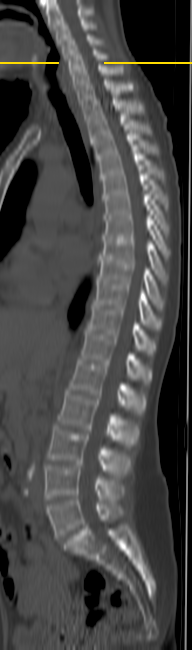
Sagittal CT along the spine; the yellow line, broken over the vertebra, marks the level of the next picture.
The line runs through the body of C5.
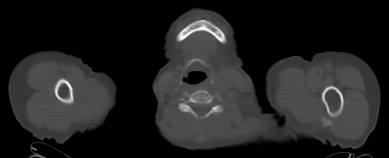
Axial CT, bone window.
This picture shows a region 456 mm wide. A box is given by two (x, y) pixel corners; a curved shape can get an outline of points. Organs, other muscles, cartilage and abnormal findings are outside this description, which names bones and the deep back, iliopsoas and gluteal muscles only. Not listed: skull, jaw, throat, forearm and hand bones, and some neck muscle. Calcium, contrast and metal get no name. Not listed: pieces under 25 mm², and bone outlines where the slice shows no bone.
C5: (179, 90)-(221, 103) and (179, 103)-(196, 115) and (205, 110)-(221, 117). Part of C6: (211, 105)-(222, 110). Left humerus at (322, 85)-(343, 116). The right humerus is at (54, 78)-(73, 103). The left scapula is at (324, 119)-(330, 123). Left paraspinal muscles (part): (207, 118)-(223, 133). The right paraspinal muscles (part) are at (179, 121)-(192, 130).